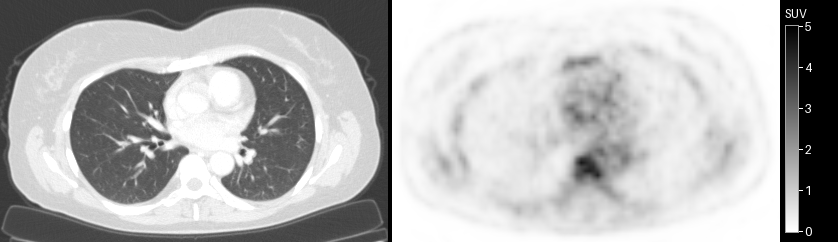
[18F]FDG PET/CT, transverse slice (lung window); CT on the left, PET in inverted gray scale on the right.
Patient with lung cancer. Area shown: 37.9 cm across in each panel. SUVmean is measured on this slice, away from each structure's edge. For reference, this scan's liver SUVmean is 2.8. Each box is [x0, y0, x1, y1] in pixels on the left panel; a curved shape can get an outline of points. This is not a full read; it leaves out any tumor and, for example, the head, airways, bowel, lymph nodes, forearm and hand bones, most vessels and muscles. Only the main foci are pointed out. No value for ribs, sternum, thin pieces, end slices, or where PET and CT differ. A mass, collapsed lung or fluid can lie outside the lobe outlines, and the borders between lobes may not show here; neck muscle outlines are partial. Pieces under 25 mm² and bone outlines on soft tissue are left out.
Chest.
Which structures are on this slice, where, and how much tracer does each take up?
[{"structure": "left lower lobe", "location": "[221, 149, 306, 200]", "uptake": "SUVmean 0.5, well below the liver"}, {"structure": "right lower lobe", "location": "[70, 109, 188, 203]", "uptake": "SUVmean 0.5, well below the liver"}, {"structure": "right middle lobe", "location": "[75, 69, 166, 137]", "uptake": "SUVmean 0.4, well below the liver"}, {"structure": "left upper lobe", "location": "[218, 55, 314, 163]", "uptake": "SUVmean 0.4, well below the liver"}, {"structure": "right upper lobe", "location": "[133, 69, 179, 88]"}, {"structure": "left atrium", "location": "[180, 118, 231, 146]", "uptake": "SUVmean 1.6, below the liver"}, {"structure": "right atrium", "location": "[163, 89, 177, 116]"}, {"structure": "aorta", "location": "[178, 92, 206, 112] and [210, 152, 232, 174]", "uptake": "SUVmean 1.7, below the liver"}, {"structure": "junction of the right ventricular outflow tract and the main pulmonary artery", "location": "[206, 70, 239, 103]", "uptake": "SUVmean 1.6, below the liver"}, {"structure": "left deep back muscles", "location": "[200, 198, 231, 217]", "uptake": "SUVmean 0.8"}, {"structure": "right deep back muscles", "location": "[158, 200, 191, 219]", "uptake": "SUVmean 0.8"}, {"structure": "left scapula", "location": "[310, 145, 341, 182]"}, {"structure": "right scapula", "location": "[44, 154, 76, 186]"}, {"structure": "sternum", "location": "[170, 57, 207, 71]"}, {"structure": "vertebrae (parts of two levels)", "location": "outline 189,155 196,155 203,161 209,175 208,185 217,196 183,196 166,205 167,197 181,188 181,163 and [193, 204, 197, 219]", "uptake": "SUVmean 3.7"}, {"structure": "right ribs", "location": "[80, 73, 102, 89] and [63, 112, 71, 129] and [67, 150, 77, 176] and outline 165,197 163,203 136,214 120,214 106,205 109,203 120,207 143,207"}, {"structure": "left ribs", "location": "[289, 69, 305, 86] and [315, 118, 320, 140] and [294, 169, 311, 194] and outline 212,177 230,195 248,204 251,208 241,208 225,201 211,184"}]